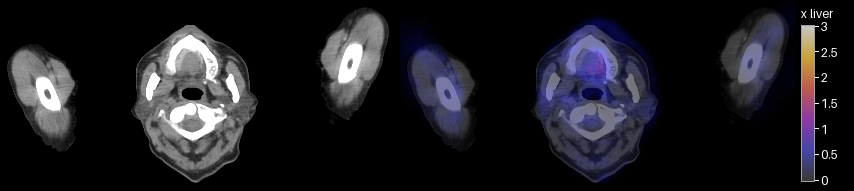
FDG PET/CT, transverse slice; left: CT; right: fused PET/CT.
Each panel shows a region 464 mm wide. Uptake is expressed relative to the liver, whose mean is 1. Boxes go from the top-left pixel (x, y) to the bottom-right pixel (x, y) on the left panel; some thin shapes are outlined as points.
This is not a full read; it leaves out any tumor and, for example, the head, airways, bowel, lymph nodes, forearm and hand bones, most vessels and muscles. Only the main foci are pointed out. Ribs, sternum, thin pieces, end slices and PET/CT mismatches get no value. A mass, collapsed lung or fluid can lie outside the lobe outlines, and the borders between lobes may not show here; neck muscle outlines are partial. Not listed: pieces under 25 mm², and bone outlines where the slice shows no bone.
Level of the upper cervical spine.
The left humerus is at (339, 44) to (361, 81). Right humerus: (37, 77) to (59, 109). The cervical vertebrae (parts of two levels) are at (185, 104) to (195, 114) and outline (198, 105) (220, 109) (225, 117) (216, 121) (210, 130) (199, 137) (189, 139) (178, 130) (194, 133) (206, 125) (199, 115) and (170, 107) to (183, 121) and (159, 111) to (163, 115).